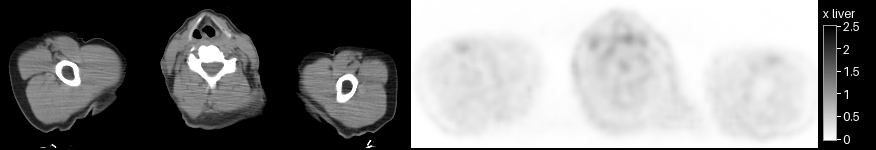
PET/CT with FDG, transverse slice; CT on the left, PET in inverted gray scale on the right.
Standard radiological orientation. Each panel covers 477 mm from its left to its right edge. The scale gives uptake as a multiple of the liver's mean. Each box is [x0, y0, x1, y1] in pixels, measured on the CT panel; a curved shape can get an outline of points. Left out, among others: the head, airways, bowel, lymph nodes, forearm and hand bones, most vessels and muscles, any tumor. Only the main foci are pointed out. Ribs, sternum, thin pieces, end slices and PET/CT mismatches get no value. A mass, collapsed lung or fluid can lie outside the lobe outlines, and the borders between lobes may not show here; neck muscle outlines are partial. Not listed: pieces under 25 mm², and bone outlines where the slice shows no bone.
Middle of the neck.
Left humerus, [337, 74, 357, 101], mean uptake 0.2 times the liver's. Right humerus [56, 60, 79, 85]: mean uptake 0.3 times the liver's. The cervical vertebrae (parts of two levels) are at [199, 46, 220, 56] and [189, 51, 235, 83] and [210, 82, 214, 88].